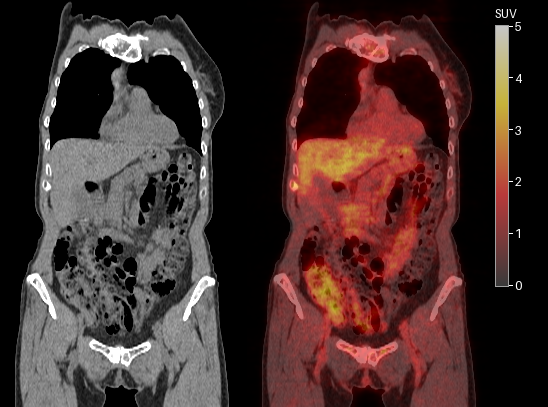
[18F]FDG PET/CT, coronal slice; left: CT; right: fused PET/CT.
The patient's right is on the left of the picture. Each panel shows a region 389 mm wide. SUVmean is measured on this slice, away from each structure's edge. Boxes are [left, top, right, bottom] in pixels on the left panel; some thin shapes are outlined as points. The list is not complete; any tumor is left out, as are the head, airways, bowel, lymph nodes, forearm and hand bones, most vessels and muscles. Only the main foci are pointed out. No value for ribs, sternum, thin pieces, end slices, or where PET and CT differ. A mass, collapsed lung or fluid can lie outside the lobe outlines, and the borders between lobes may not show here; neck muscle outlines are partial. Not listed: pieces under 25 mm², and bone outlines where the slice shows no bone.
The plane lies in the front part of the trunk.
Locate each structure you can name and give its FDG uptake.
| Structure | Location | Uptake |
|---|---|---|
| liver | [50, 139, 147, 226] | SUVmean 2.2 |
| left lower lobe | [184, 129, 200, 153] | - |
| right lower lobe | [50, 129, 88, 145] | - |
| right middle lobe | [49, 88, 110, 138] | SUVmean 0.4 |
| left upper lobe | [128, 56, 200, 136] | SUVmean 0.3 |
| right upper lobe | [59, 49, 119, 100] | SUVmean 0.4 |
| pancreas | [106, 165, 144, 220] | SUVmean 1.7 |
| stomach | [140, 148, 169, 172] | SUVmean 2.0 |
| myocardium | outline 153,113 171,116 179,131 179,136 175,142 158,143 148,136 144,130 144,124 148,116 | SUVmean 1.5 |
| right atrium | [100, 103, 117, 134] | SUVmean 1.2 |
| left ventricle | [151, 118, 174, 140] | SUVmean 1.5 |
| right ventricle | [109, 94, 157, 143] | SUVmean 1.6 |
| aorta | [111, 69, 120, 93] | - |
| left external iliac or femoral artery | [155, 321, 161, 327] | - |
| right external iliac or femoral artery | [76, 313, 81, 322] | - |
| left external iliac or femoral vein | [153, 324, 164, 352] | - |
| right external iliac or femoral vein | [78, 321, 83, 337] | - |
| pulmonary artery | [132, 88, 145, 95] | - |
| right gluteus medius | [27, 319, 28, 325] | - |
| left gluteus minimus | [198, 293, 206, 305] | - |
| right gluteus minimus | [34, 291, 44, 318] | - |
| left iliopsoas | [162, 285, 194, 361] | SUVmean 0.9 |
| right iliopsoas | [50, 294, 77, 359] | SUVmean 1.0 |
| left ilium | outline 202,276 208,276 213,279 213,284 206,286 201,291 197,301 190,306 184,320 184,311 | SUVmean 1.3 |
| left pubic bone | [121, 341, 150, 365] | SUVmean 1.8 |
| right ilium | outline 35,272 44,285 54,309 55,318 53,318 48,304 43,301 41,294 27,280 27,276 | SUVmean 1.3 |
| right pubic bone | [90, 339, 119, 363] | SUVmean 1.7 |
| sternum | [107, 34, 141, 61] | - |
| right ribs | [79, 45, 88, 52] and [65, 58, 69, 67] and [55, 79, 58, 85] and [51, 99, 55, 108] and [45, 116, 48, 127] and [45, 141, 49, 149] and [46, 163, 50, 175] and [43, 180, 49, 188] | - |
| left ribs | [154, 49, 169, 55] and [181, 62, 185, 70] and [192, 81, 196, 89] and [198, 99, 202, 108] and [201, 118, 206, 127] and [200, 143, 205, 153] and [200, 167, 204, 177] and [200, 188, 205, 196] | - |